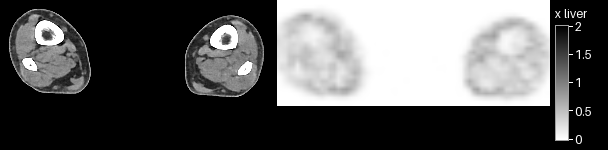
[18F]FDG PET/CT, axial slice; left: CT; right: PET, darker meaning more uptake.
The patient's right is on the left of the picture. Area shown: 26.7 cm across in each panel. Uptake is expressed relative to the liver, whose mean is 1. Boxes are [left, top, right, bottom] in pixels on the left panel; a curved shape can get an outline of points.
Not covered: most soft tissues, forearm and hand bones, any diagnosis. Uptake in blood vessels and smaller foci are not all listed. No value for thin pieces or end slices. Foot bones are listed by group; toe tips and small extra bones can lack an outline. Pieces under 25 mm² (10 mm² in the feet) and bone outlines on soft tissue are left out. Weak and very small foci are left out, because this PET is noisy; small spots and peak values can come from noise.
Lower legs.
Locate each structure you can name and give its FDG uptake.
[{"structure": "left fibula", "location": "[238, 61, 252, 75]"}, {"structure": "right fibula", "location": "[23, 56, 36, 69]"}, {"structure": "left tibia", "location": "[210, 24, 239, 49]", "uptake": "mean uptake 0.3 times the liver's"}, {"structure": "right tibia", "location": "[34, 19, 63, 45]", "uptake": "mean uptake 0.3 times the liver's"}]